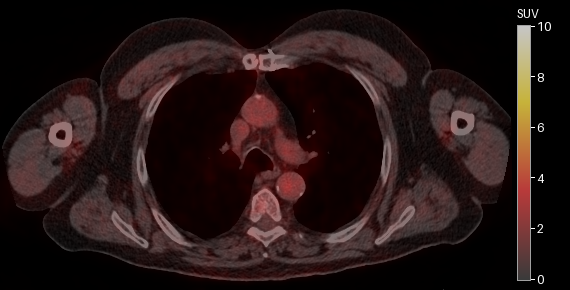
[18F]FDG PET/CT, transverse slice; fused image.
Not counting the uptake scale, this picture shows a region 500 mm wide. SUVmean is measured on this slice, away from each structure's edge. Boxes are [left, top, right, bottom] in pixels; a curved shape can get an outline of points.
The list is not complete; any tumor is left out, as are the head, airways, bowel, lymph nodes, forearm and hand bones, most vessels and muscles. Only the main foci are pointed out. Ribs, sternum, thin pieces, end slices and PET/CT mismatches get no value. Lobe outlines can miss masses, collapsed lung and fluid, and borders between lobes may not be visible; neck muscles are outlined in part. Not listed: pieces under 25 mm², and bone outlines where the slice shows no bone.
The slice passes through the chest.
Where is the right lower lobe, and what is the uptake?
Outline 251,175 247,201 225,231 201,237 175,221 199,216 220,206 243,189; SUVmean 0.4.
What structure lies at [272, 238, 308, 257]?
Left deep back muscles, SUVmean 0.7.
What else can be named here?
Right ribs: [146, 82, 173, 118] and [137, 150, 146, 186] and outline 154,210 182,236 184,241 194,245 188,246 178,243 167,234 155,218
Pulmonary artery: [275, 133, 296, 157]
Right humerus: [49, 122, 71, 147]; SUVmean 1.0
Left humerus: [451, 111, 473, 135]; SUVmean 0.7
Left ribs: [351, 70, 379, 103] and [381, 139, 390, 184] and outline 361,219 365,219 364,223 345,240 324,240 331,233 342,232 354,226
Left lower lobe: [294, 169, 371, 231]; SUVmean 0.4
Right deep back muscles: [223, 239, 260, 258]; SUVmean 0.8
Right scapula: outline 113,212 128,224 147,245 142,246 124,234 114,224
Sternum: [242, 49, 277, 70]
Left scapula: outline 408,206 413,207 412,216 386,239 377,243 376,240 387,231
Right upper lobe: [146, 72, 256, 220]; SUVmean 0.4
Left upper lobe: [266, 65, 382, 186]; SUVmean 0.5
Vertebrae (parts of two levels): [251, 189, 280, 220] and [261, 227, 287, 245] and [248, 227, 280, 240]; SUVmean 1.7
Aorta: [241, 96, 277, 128] and [277, 172, 305, 200]; SUVmean 2.1